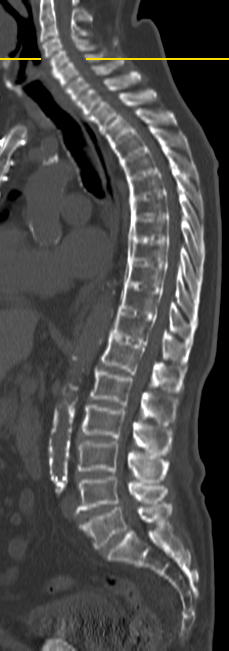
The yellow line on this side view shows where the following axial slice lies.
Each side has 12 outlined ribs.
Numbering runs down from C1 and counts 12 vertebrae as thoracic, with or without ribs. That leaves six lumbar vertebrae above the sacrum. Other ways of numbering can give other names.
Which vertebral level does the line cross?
The line runs through the body of C5.
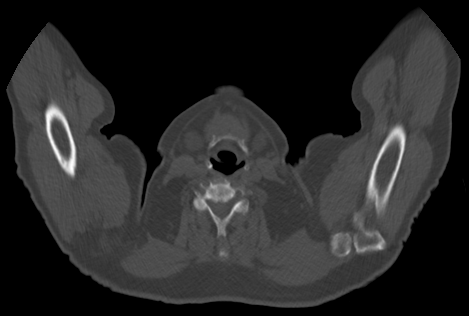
CT, axial slice, bone window.
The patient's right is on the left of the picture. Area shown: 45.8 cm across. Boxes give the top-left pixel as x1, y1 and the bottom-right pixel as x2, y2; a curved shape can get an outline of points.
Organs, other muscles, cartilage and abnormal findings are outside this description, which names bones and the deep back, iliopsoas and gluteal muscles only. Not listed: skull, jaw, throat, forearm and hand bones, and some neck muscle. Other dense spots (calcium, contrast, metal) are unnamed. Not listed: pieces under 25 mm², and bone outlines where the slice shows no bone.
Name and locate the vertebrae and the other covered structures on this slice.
Anatomy:
- C5 vertebra: x1=194 y1=181 x2=251 y2=209
- Part of C6: outline 243,199 248,201 248,210 245,213 232,213 223,228 225,236 218,236 217,225 209,211 204,209 204,202 211,212 222,220 229,215 234,205
- Part of C7: x1=220 y1=251 x2=226 y2=255
- Left clavicle: x1=330 y1=233 x2=351 y2=255
- Left humerus: x1=365 y1=124 x2=405 y2=217 and x1=354 y1=212 x2=376 y2=229
- Right humerus: x1=45 y1=100 x2=76 y2=178
- Left scapula: x1=352 y1=226 x2=385 y2=253
- Left deep back muscles (part): x1=233 y1=231 x2=252 y2=253
- Right deep back muscles (part): x1=193 y1=235 x2=208 y2=251